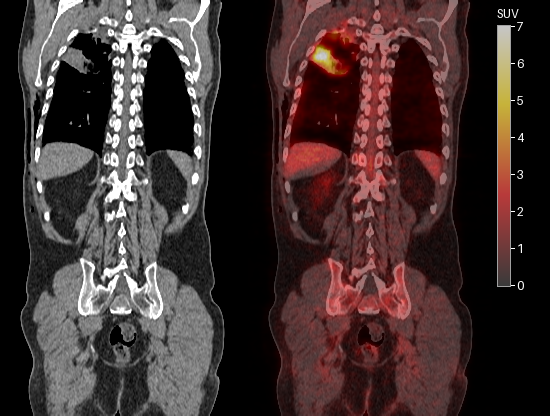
FDG PET/CT, coronal slice; left: CT; right: fused PET/CT.
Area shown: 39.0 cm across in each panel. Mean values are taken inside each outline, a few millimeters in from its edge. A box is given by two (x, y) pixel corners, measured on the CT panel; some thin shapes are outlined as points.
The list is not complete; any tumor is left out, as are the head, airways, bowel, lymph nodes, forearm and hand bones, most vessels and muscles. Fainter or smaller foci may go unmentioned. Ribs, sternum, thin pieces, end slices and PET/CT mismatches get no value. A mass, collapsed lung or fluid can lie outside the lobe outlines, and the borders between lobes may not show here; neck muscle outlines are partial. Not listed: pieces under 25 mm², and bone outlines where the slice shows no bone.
The plane lies in the back part of the trunk.
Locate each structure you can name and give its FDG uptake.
Liver, (39, 142)-(92, 179), SUVmean 2.0. The left lower lobe is at (144, 41)-(192, 153), SUVmean 0.7. Right lower lobe, (43, 66)-(110, 155), SUVmean 0.7. Right upper lobe outline (79, 41) (82, 43) (90, 41) (97, 49) (102, 45) (108, 45) (106, 48) (110, 50) (103, 50) (101, 53) (106, 63) (110, 62) (110, 65) (102, 70) (103, 67) (97, 65) (98, 56) (96, 55) (93, 59) (86, 55) (86, 49) and (56, 64)-(77, 87): SUVmean 0.9. The spleen is at (168, 150)-(192, 175), SUVmean 2.0. Left deep back muscles, (127, 189)-(161, 271) and (131, 0)-(148, 31), SUVmean 0.8. Right deep back muscles (85, 206)-(117, 269) and (108, 0)-(124, 27): SUVmean 0.7. Left gluteus maximus (148, 285)-(210, 415): SUVmean 0.7. The right gluteus maximus is at (34, 292)-(94, 415), SUVmean 0.7. The left gluteus medius is at (157, 266)-(176, 308), SUVmean 0.7. Right gluteus medius (54, 260)-(82, 304): SUVmean 0.7. The left ilium is at (146, 262)-(161, 318), SUVmean 1.9. The right ilium is at (78, 259)-(94, 316), SUVmean 1.8. Sacrum (124, 274)-(151, 316) and outline (117, 274) (114, 288) (106, 301) (103, 302) (96, 314) (90, 314) (90, 302) (97, 297) (98, 285) (106, 289) (109, 281) and (109, 298)-(130, 314): SUVmean 1.7. The left scapula is at outline (201, 0) (208, 0) (208, 5) (195, 22) (191, 32) (197, 47) (200, 64) (197, 78) (194, 80) (192, 73) (198, 66) (195, 61) (196, 47) (190, 36) (190, 26) (184, 20) (171, 19) (173, 17) (176, 19) (181, 17) (182, 19) (183, 17) (187, 21) (193, 21) (199, 12), SUVmean 0.8. Right scapula outline (59, 0) (82, 0) (82, 1) (81, 1) (80, 3) (76, 3) (75, 5) (72, 5) (70, 6) (69, 8) (67, 8) (66, 10) (64, 11) (64, 12) (62, 12) (61, 14) (59, 15) (58, 18) (56, 19) (55, 21) (55, 23) (53, 24) (52, 31) (50, 32) (50, 35) (48, 37) (47, 40) (45, 41) (44, 43) (44, 46) (42, 47) (42, 50) (40, 54) (40, 57) (39, 58) (39, 78) (41, 81) (41, 83) (40, 85) (35, 85) (35, 79) (37, 76) (37, 71) (38, 70) (38, 67) (39, 66) (39, 56) (40, 55) (40, 52) (43, 46) (43, 43) (45, 39) (47, 38) (48, 36) (48, 34) (51, 29) (51, 26) (53, 25) (53, 22) (54, 21) (54, 19) (56, 18) (56, 15) (57, 14) (57, 7) (59, 3): SUVmean 1.0. Vertebrae (parts of 17 levels) (127, 0)-(129, 5) and (125, 11)-(131, 21) and (109, 19)-(116, 27) and (123, 24)-(134, 33) and (114, 30)-(149, 46) and (119, 45)-(126, 53) and (131, 45)-(143, 57) and (132, 56)-(137, 68) and (121, 58)-(123, 66) and (131, 73)-(134, 81) and (120, 75)-(122, 85) and (116, 90)-(122, 100) and (130, 90)-(134, 100) and (116, 105)-(121, 115) and (130, 105)-(133, 115) and (114, 120)-(120, 130) and (130, 120)-(133, 130) and (113, 135)-(118, 145) and (128, 135)-(134, 147) and (125, 150)-(134, 168) and (111, 152)-(117, 166) and (104, 171)-(140, 200) and (105, 191)-(110, 201) and (131, 193)-(136, 200) and (116, 202)-(124, 216) and (104, 214)-(108, 220) and (118, 223)-(124, 237) and (119, 242)-(124, 254) and outline (122, 259) (124, 260) (126, 267) (124, 267) (123, 269) (118, 269) (115, 273) (108, 276) (106, 270) (113, 270) (114, 268) (116, 268): SUVmean 1.6. The right ribs are at (99, 17)-(108, 23) and (108, 28)-(113, 35) and (68, 30)-(77, 40) and (113, 43)-(118, 50) and (59, 47)-(65, 55) and (113, 56)-(119, 65) and (52, 60)-(58, 70) and (114, 71)-(118, 81) and (48, 77)-(53, 85) and (46, 88)-(52, 98) and (114, 88)-(116, 95) and (113, 101)-(115, 110) and (42, 103)-(47, 115) and (109, 114)-(114, 125) and (36, 126)-(42, 138) and (106, 133)-(111, 143) and (35, 146)-(39, 160) and (104, 154)-(108, 164) and (37, 180)-(41, 190) and (45, 212)-(49, 218). Left ribs: outline (149, 28) (156, 28) (156, 29) (157, 30) (159, 30) (160, 33) (161, 34) (162, 34) (162, 35) (163, 36) (166, 36) (167, 37) (175, 37) (175, 38) (176, 39) (178, 39) (178, 42) (179, 43) (180, 43) (180, 46) (181, 47) (181, 50) (181, 49) (180, 48) (179, 48) (179, 47) (178, 46) (177, 46) (177, 45) (176, 44) (174, 44) (174, 43) (173, 42) (172, 42) (172, 41) (171, 40) (169, 40) (169, 39) (168, 38) (166, 38) (166, 37) (165, 36) (158, 36) (157, 35) (148, 35) (147, 32) (148, 31) and (142, 45)-(149, 51) and (179, 56)-(188, 65) and (138, 60)-(146, 66) and (185, 71)-(192, 83) and (136, 73)-(143, 83) and (187, 88)-(194, 98) and (136, 88)-(141, 96) and (136, 101)-(139, 111) and (191, 105)-(198, 117) and (135, 114)-(141, 126) and (193, 124)-(199, 136) and (136, 135)-(141, 145) and (193, 146)-(199, 158) and (136, 156)-(142, 166) and (191, 172)-(196, 183) and (182, 202)-(187, 211).
Focal uptake in the right lung field, in or next to the right upper lobe, at (63, 43)-(97, 74): peak above SUV 7, the top of the scale. There is a focus of increased uptake in the chest, right of the midline (peak SUV 3.6 in this picture), at (81, 30)-(91, 38). Focal uptake in the chest, right of the midline, at (94, 34)-(102, 42): peak SUV 3.3 in this picture.